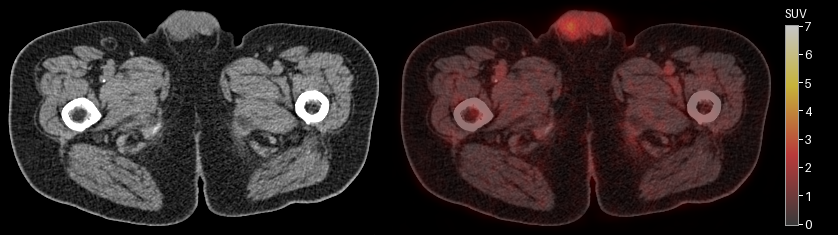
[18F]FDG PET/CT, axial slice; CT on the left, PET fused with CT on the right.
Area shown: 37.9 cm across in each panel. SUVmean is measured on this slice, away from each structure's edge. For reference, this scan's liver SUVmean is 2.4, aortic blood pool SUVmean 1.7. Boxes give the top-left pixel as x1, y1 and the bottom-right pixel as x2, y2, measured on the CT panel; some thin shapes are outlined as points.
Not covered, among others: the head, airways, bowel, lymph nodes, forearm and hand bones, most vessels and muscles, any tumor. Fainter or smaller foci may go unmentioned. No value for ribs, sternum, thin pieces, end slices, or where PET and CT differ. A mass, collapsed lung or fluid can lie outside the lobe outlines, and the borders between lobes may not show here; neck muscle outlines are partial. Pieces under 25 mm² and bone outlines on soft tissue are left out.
Level of the upper thighs, below the pelvic bones.
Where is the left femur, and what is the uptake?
At x1=296 y1=90 x2=328 y2=122; mean SUV 0.8.
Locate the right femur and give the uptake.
At x1=62 y1=97 x2=99 y2=130; mean SUV 1.0.
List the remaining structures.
Left gluteus maximus: x1=256 y1=138 x2=324 y2=192; mean SUV 0.6
Right ischium: x1=153 y1=124 x2=158 y2=132
Right gluteus maximus: x1=65 y1=147 x2=157 y2=206; mean SUV 0.6